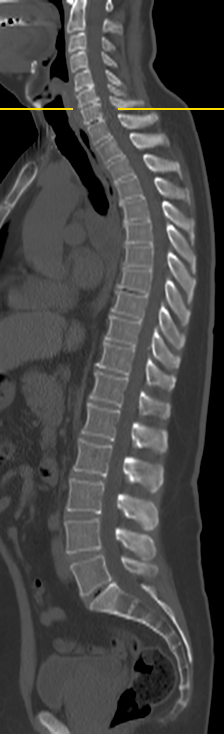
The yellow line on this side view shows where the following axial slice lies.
The line runs through the body of C7.
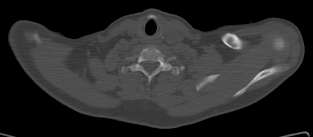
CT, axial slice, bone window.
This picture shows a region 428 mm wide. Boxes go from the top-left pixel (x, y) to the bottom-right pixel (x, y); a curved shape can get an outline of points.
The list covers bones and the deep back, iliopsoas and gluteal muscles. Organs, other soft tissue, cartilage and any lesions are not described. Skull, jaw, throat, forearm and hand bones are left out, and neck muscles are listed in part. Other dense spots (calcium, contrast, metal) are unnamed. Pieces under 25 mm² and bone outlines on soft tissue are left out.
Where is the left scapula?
Outline (277, 54) (284, 54) (282, 62) (284, 66) (281, 70) (254, 82) (240, 94) (234, 95) (255, 75) (274, 65) (277, 62).
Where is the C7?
Outline (144, 49) (148, 49) (149, 50) (158, 50) (163, 55) (165, 55) (166, 54) (170, 54) (171, 55) (170, 56) (171, 57) (173, 56) (175, 57) (173, 60) (171, 61) (168, 61) (167, 62) (169, 64) (170, 64) (171, 67) (169, 68) (168, 70) (161, 70) (158, 73) (156, 73) (151, 78) (150, 82) (149, 83) (148, 82) (148, 77) (146, 76) (146, 75) (140, 70) (132, 71) (130, 68) (132, 66) (132, 65) (134, 65) (138, 63) (138, 57) (137, 56) (135, 56) (134, 57) (134, 60) (133, 61) (127, 60) (126, 59) (126, 57) (129, 57) (130, 56) (136, 56) (138, 54) (139, 54) (142, 50).
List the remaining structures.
Part of T1: (172, 66) to (178, 74) and (122, 66) to (131, 71)
Right paraspinal muscles (part): (122, 74) to (143, 94)
Right clavicle: (33, 34) to (40, 41)
Left clavicle: (221, 33) to (250, 49)
Left paraspinal muscles (part): (154, 74) to (175, 99)
Left humerus: (269, 35) to (286, 53)